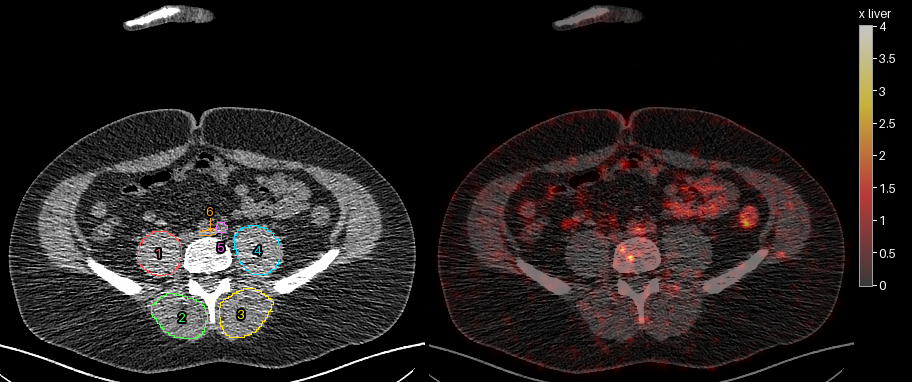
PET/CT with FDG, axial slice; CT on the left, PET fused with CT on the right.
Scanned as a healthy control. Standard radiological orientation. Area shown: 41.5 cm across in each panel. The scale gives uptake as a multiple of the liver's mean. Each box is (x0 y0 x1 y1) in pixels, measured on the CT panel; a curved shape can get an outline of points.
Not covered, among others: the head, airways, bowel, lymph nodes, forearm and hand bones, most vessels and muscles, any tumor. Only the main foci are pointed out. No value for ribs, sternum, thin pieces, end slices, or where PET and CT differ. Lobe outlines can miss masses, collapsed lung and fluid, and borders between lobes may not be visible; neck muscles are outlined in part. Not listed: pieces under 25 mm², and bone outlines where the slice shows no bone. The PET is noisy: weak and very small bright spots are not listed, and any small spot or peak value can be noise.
Lower abdomen, at the iliac crests.
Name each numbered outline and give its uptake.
1: right psoas, mean uptake 0.1 times the liver's
2: right deep back muscles, mean uptake 0.2 times the liver's
3: left deep back muscles, mean uptake 0.2 times the liver's
4: left psoas, mean uptake 0.1 times the liver's
5: left common iliac artery
6: left common iliac vein
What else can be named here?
Right common iliac artery: (199 219 210 229)
Right common iliac vein: (180 231 193 240)
Left ilium: outline 329,250 338,250 338,254 305,283 288,292 280,292 274,287 276,282 312,265; mean uptake 0.2 times the liver's
Right ilium: outline 89,259 115,275 135,282 139,287 138,292 126,294 124,290 100,277 89,266; mean uptake 0.2 times the liver's
Vertebra: (183 238 230 274) and outline 191,279 206,293 215,291 223,279 228,279 228,290 220,292 213,302 213,321 205,299 199,294 189,292 188,284; mean uptake 0.7 times the liver's